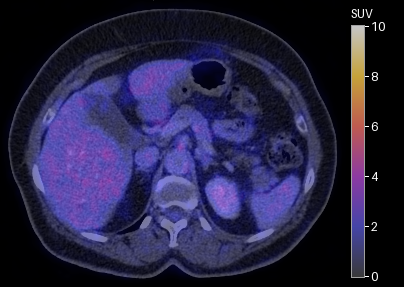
PET/CT with FDG, transverse slice; fused image.
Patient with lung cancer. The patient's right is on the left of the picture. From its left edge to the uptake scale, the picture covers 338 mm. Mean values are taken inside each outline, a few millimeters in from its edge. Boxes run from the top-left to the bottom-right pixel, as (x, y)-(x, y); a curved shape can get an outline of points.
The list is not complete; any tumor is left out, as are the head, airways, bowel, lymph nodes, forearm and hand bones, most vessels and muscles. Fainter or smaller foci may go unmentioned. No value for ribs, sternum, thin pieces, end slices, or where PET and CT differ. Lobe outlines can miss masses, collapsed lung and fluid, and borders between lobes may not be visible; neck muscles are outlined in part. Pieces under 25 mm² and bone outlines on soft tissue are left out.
Abdominal level.
| Structure | Location | Uptake |
|---|---|---|
| left adrenal | (197, 154)-(216, 170) | - |
| right adrenal | (135, 167)-(151, 173) | - |
| gallbladder | (83, 94)-(134, 143) | mean SUV 1.1, below the liver |
| left kidney | (206, 177)-(237, 218) | mean SUV 2.6, similar to the liver |
| liver | (38, 74)-(133, 229) and (129, 59)-(194, 110) | mean SUV 2.5 |
| lower lobe of the right lung | (126, 221)-(140, 230) | - |
| pancreas | (224, 147)-(276, 190) and (171, 105)-(211, 146) | mean SUV 1.7, below the liver |
| spleen | (246, 174)-(300, 229) | mean SUV 2.1, below the liver |
| stomach with its contents | (169, 59)-(231, 98) | mean SUV 0.6, well below the liver |
| aorta | (164, 151)-(188, 175) | mean SUV 1.9, below the liver |
| IVC | (135, 147)-(157, 167) | mean SUV 2.2, similar to the liver |
| portal or splenic vein | (158, 120)-(187, 138) and (203, 142)-(217, 155) | mean SUV 2.0, below the liver |
| left paraspinal muscles | (180, 228)-(237, 263) | mean SUV 0.9 |
| right paraspinal muscles | (112, 228)-(167, 261) | mean SUV 0.9 |
| vertebrae (parts of two levels) | (156, 176)-(189, 189) and (169, 201)-(195, 209) and (161, 219)-(186, 246) | - |
| right ribs | (43, 108)-(53, 124) and (34, 167)-(43, 192) and (141, 216)-(150, 227) and (83, 233)-(107, 241) | - |
| left ribs | (297, 117)-(307, 132) and (305, 171)-(313, 193) and (200, 217)-(210, 229) and (246, 230)-(271, 241) | - |